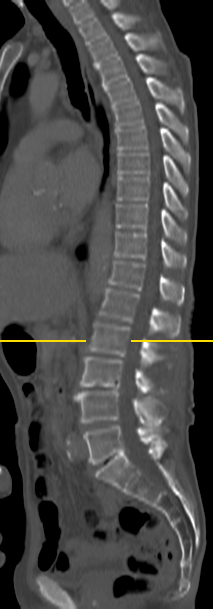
Sagittal CT along the spine; the yellow line, broken over the vertebra, marks the level of the next picture.
Level: L2.
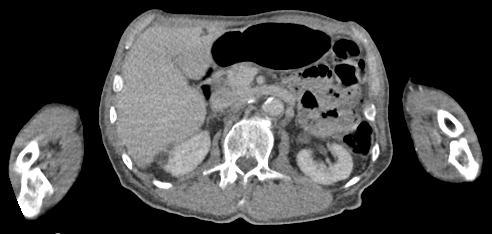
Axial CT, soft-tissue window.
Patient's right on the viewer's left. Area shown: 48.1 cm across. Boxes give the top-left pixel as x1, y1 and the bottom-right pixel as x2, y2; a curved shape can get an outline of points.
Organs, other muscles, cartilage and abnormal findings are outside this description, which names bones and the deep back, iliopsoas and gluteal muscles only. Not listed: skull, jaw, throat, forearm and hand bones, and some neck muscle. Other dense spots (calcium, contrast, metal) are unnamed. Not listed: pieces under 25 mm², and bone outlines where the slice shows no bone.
L2 vertebra: x1=203 y1=119 x2=281 y2=185. Left 10th rib at x1=365 y1=112 x2=373 y2=119. Left 11th rib at x1=373 y1=143 x2=378 y2=159. The left 12th rib is at x1=347 y1=177 x2=358 y2=185. Right 9th rib: x1=114 y1=75 x2=121 y2=90. The right 10th rib is at x1=111 y1=108 x2=115 y2=121. The right 11th rib is at x1=122 y1=154 x2=130 y2=168. The right 12th rib is at x1=153 y1=180 x2=170 y2=187. Left deep back muscles: x1=251 y1=180 x2=327 y2=216. Right deep back muscles at x1=173 y1=179 x2=239 y2=213. The left psoas is at x1=274 y1=135 x2=289 y2=168. Right psoas: x1=210 y1=137 x2=219 y2=164.